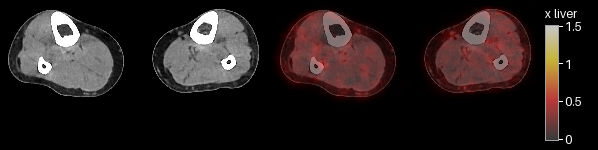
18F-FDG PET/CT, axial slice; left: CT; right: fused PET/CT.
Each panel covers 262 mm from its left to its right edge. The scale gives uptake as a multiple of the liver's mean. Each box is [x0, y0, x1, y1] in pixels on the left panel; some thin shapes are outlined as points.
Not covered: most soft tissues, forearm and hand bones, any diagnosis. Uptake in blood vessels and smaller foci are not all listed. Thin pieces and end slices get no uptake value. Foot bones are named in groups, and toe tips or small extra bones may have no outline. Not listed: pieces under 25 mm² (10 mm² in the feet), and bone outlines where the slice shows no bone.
Lower legs.
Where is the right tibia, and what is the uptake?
At [50, 10, 79, 46]; mean uptake 0.1 times the liver's.
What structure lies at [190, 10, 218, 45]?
Left tibia, mean uptake 0.1 times the liver's.
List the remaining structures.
Right fibula: [38, 57, 51, 74]
Left fibula: [222, 53, 235, 69]